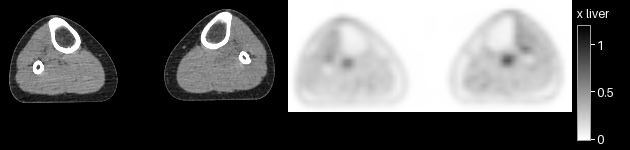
18F-FDG PET/CT, axial view; CT on the left, PET in inverted gray scale on the right.
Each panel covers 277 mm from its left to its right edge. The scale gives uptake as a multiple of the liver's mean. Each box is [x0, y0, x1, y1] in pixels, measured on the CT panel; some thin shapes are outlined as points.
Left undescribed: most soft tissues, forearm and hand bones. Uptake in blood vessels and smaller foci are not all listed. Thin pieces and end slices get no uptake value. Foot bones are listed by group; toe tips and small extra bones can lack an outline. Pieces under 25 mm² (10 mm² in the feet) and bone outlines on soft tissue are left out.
Lower legs.
Left fibula at [239, 51, 250, 63]. The right fibula is at [33, 61, 43, 74]. Left tibia, [201, 12, 231, 49], mean uptake 0.1 times the liver's. Right tibia [49, 17, 80, 53]: mean uptake 0.1 times the liver's.